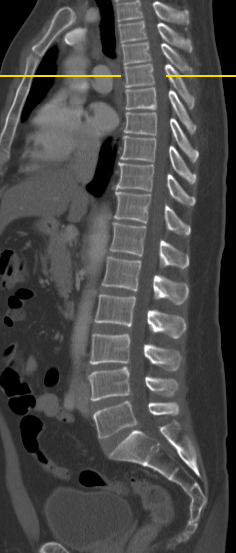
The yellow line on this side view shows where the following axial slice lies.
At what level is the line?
Level: T6.
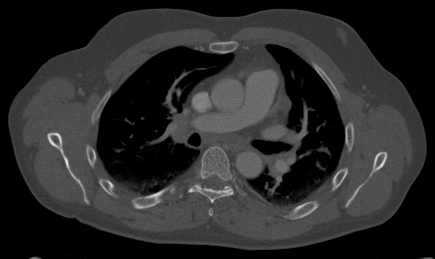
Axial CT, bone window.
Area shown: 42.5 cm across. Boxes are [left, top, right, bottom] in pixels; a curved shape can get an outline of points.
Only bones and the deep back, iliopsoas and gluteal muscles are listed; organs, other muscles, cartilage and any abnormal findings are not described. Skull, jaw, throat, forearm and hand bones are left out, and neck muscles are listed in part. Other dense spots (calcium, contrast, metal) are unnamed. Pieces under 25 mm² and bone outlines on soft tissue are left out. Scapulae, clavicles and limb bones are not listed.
Structures:
- T6: [199, 146, 231, 179] and [189, 185, 232, 202]
- Left rib 3: [313, 63, 340, 97]
- Left rib 4: [346, 122, 352, 150]
- Left rib 5: [332, 168, 348, 190]
- Left rib 6: [284, 202, 317, 219]
- Left rib 7: [233, 177, 239, 190]
- Right rib 3: [92, 91, 111, 122]
- Right rib 4: [87, 145, 95, 167]
- Right rib 5: [99, 178, 115, 196]
- Right rib 6: [132, 191, 163, 208] and [166, 185, 175, 192]
- Sternum: [209, 41, 237, 53]
- Left paraspinal muscles: [216, 199, 261, 227]
- Right paraspinal muscles: [166, 195, 206, 222]